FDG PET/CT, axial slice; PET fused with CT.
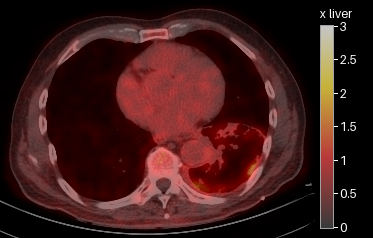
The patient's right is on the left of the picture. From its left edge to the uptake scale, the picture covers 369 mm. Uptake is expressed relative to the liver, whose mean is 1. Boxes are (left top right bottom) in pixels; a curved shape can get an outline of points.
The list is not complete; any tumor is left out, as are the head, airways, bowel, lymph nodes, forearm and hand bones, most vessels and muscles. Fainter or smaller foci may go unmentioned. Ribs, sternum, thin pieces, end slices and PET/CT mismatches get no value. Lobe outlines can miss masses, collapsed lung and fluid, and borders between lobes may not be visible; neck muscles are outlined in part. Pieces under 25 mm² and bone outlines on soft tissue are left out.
The slice passes through the chest.
The right lower lobe is at (47 97 154 200), mean uptake 0.3 times the liver's. The right middle lobe is at (47 39 148 109), mean uptake 0.2 times the liver's. Left upper lobe, (176 30 268 128), mean uptake 0.2 times the liver's. The myocardium is at outline 197,58 213,62 224,82 222,101 217,110 208,116 203,116 200,112 212,98 211,78 199,70 183,84 173,80 186,64, mean uptake 0.7 times the liver's. Left atrium (151 100 198 134): mean uptake 0.8 times the liver's. Right atrium, (114 70 152 124), mean uptake 0.8 times the liver's. Left ventricle, (168 71 212 111), mean uptake 0.8 times the liver's. The right ventricle is at (139 44 193 75), mean uptake 0.7 times the liver's. Aorta, (180 139 209 166) and (144 74 164 93), mean uptake 0.8 times the liver's. Left deep back muscles (169 198 202 216): mean uptake 0.4 times the liver's. Right deep back muscles, (128 200 160 216), mean uptake 0.4 times the liver's. The right scapula is at (29 156 37 164). Sternum: (138 29 169 41). The vertebrae (parts of two levels) are at (137 148 179 204) and (159 196 168 206), mean uptake 1.0 times the liver's. The right ribs are at (57 44 77 65) and (39 90 46 108) and (39 118 46 134) and (49 145 56 164) and outline 146,177 148,184 134,202 111,208 100,206 102,203 127,197 141,185 and (59 180 83 204). Left ribs at (232 39 255 59) and (266 82 274 99) and (269 111 276 127) and (263 138 270 157) and (240 168 261 195) and outline 176,175 179,175 183,182 195,192 218,198 220,202 204,203 191,200 176,183.
There is a focus of increased uptake in the chest, left of the midline, next to a left rib (peak uptake 1.6 times the liver's mean), at (248 164 254 175). There is a focus of increased uptake in the chest, left of the midline, next to a left rib (peak uptake 1.5 times the liver's mean), at (194 183 201 187).